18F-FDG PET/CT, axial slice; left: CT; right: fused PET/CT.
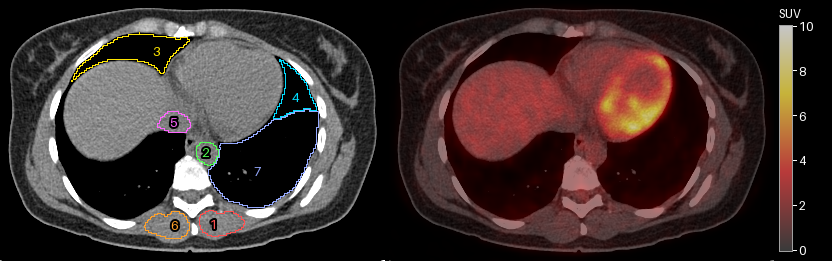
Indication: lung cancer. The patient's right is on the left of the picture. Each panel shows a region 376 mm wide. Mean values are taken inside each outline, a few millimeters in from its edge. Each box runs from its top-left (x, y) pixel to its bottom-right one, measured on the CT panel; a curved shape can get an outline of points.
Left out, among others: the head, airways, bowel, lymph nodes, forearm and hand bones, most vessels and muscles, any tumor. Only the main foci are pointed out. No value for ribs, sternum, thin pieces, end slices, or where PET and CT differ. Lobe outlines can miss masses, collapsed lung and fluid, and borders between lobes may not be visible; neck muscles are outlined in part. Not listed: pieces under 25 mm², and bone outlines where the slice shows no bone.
Level of the lung bases and upper abdomen.
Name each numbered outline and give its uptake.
1: left deep back muscles, SUVmean 0.8
2: aorta, SUVmean 1.8, below the liver
3: right middle lobe, SUVmean 0.6, well below the liver
4: left upper lobe, SUVmean 0.6, well below the liver
5: inferior vena cava, SUVmean 1.5, below the liver
6: right deep back muscles, SUVmean 1.0
7: left lower lobe, SUVmean 0.8, well below the liver
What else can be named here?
Liver: (63, 62) to (170, 158); SUVmean 2.5
Right lower lobe: (56, 99) to (184, 218); SUVmean 0.7, well below the liver
Myocardium: outline (253, 51) (270, 54) (280, 66) (283, 76) (281, 96) (269, 118) (255, 132) (227, 138) (217, 133) (208, 122) (204, 97) (231, 63); SUVmean 4.5, above the liver
Right atrium: (177, 94) to (192, 113)
Left ventricle: (214, 57) to (275, 127); SUVmean 3.9, above the liver
Right ventricle: (176, 42) to (250, 98); SUVmean 1.9, below the liver
Left scapula: (301, 177) to (321, 205)
Sternum: (173, 27) to (192, 36)
Vertebrae (parts of two levels): (173, 168) to (209, 190) and (174, 197) to (213, 216) and (193, 223) to (196, 233)
Right ribs: (76, 43) to (101, 65) and (51, 93) to (59, 119) and (50, 139) to (58, 162) and (63, 177) to (81, 204) and (105, 219) to (135, 228)
Left ribs: (291, 62) to (312, 84) and (317, 99) to (326, 118) and (317, 129) to (324, 152) and (290, 168) to (309, 198) and (247, 208) to (272, 216)